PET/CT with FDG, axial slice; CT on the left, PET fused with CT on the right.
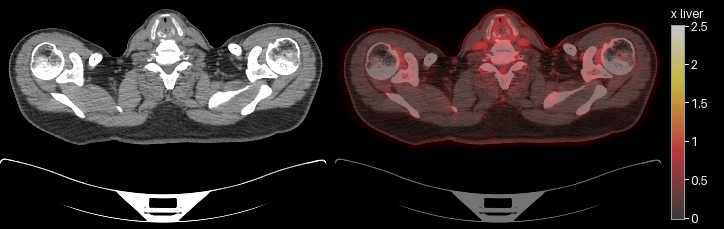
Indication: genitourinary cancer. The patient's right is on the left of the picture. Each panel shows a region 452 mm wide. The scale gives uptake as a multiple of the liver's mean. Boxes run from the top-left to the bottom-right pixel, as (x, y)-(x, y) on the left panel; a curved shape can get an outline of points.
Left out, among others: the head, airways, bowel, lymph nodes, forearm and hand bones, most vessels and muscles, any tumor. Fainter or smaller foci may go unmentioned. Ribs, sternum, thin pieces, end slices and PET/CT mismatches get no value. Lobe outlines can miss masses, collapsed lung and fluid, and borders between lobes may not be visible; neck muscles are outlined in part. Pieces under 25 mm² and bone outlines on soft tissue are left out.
Level of the lower cervical spine.
[{"structure": "left paraspinal muscles (part)", "location": "(175, 76)-(192, 102)", "uptake": "about 0.3 x liver"}, {"structure": "right paraspinal muscles (part)", "location": "(141, 77)-(163, 101)", "uptake": "about 0.3 x liver"}, {"structure": "left clavicle", "location": "(229, 43)-(240, 55)"}, {"structure": "right clavicle", "location": "(89, 53)-(101, 65)"}, {"structure": "left humerus", "location": "(266, 38)-(299, 74)", "uptake": "about 0.2 x liver"}, {"structure": "right humerus", "location": "(31, 42)-(64, 79)", "uptake": "about 0.2 x liver"}, {"structure": "left scapula", "location": "outline (257, 46) (260, 48) (257, 62) (261, 65) (266, 64) (277, 75) (265, 77) (262, 80) (272, 91) (259, 100) (246, 114) (242, 114) (241, 111) (258, 93) (257, 84) (251, 93) (240, 96) (226, 109) (211, 110) (208, 103) (213, 96) (219, 93) (236, 92) (249, 85) (251, 81) (247, 74) (248, 57) (253, 48)", "uptake": "about 0.4 x liver"}, {"structure": "right scapula", "location": "(56, 53)-(82, 86) and outline (52, 93) (62, 93) (67, 96) (82, 112) (83, 116) (79, 116) (68, 105) (57, 100)", "uptake": "about 0.4 x liver"}, {"structure": "cervical vertebrae (parts of three levels)", "location": "(159, 41)-(172, 49) and (173, 44)-(175, 49) and (147, 50)-(182, 63) and (183, 56)-(188, 59) and outline (183, 62) (190, 64) (176, 70) (177, 76) (171, 88) (166, 87) (165, 81) (157, 69) (154, 71) (145, 67) (152, 63) (169, 75)", "uptake": "about 0.5 x liver"}]